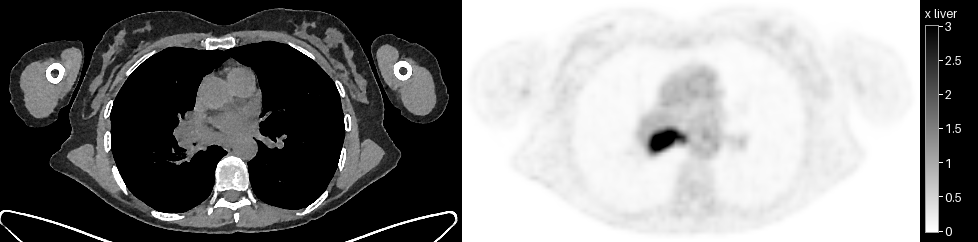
PET/CT with FDG, axial view; CT on the left, PET in inverted gray scale on the right.
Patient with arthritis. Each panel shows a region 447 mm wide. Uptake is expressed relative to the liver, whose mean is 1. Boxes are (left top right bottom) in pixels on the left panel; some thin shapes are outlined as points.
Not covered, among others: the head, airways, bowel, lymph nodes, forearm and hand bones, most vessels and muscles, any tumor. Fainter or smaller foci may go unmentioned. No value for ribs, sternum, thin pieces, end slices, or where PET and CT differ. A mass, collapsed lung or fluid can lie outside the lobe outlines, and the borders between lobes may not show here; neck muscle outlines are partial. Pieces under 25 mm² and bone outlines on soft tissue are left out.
Chest.
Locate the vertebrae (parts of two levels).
At (214 159 247 189) and (216 200 249 210) and (234 214 238 221).
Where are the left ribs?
At (289 43 314 59) and (335 80 343 96) and (344 115 349 130) and (338 148 345 170) and (247 187 256 201) and (296 191 326 214).
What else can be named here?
Pulmonary trunk: (226 66 255 96); about 0.8 x liver
Aorta: (201 79 232 109) and (234 137 258 159); about 0.8 x liver
Left humerus: (394 61 412 80); about 0.2 x liver
Lower lobe of the left lung: (248 110 344 209); about 0.1 x liver
Lower lobe of the right lung: (112 136 224 212); about 0.1 x liver
Right ribs: (127 51 154 74) and (104 100 112 117) and (104 132 109 151) and (112 166 126 194) and (210 187 217 202) and (152 211 183 219)
Right humerus: (45 62 64 83); about 0.2 x liver
Middle lobe of the right lung: (128 99 193 136); about 0.1 x liver
Sternum: (205 38 234 49)
Left atrium: (218 114 245 133)
Upper lobe of the left lung: (228 41 341 132); about 0.1 x liver
Upper lobe of the right lung: (112 47 227 147); about 0.1 x liver
Right paraspinal muscles: (195 208 231 222); about 0.4 x liver
Left paraspinal muscles: (241 208 277 224); about 0.3 x liver
A focus of increased uptake lies in the chest, right of the midline, next to the lower lobe of the right lung, at (185 128 225 153); peak above the display maximum of 3 x liver.